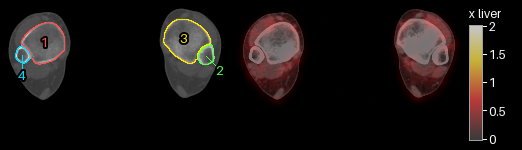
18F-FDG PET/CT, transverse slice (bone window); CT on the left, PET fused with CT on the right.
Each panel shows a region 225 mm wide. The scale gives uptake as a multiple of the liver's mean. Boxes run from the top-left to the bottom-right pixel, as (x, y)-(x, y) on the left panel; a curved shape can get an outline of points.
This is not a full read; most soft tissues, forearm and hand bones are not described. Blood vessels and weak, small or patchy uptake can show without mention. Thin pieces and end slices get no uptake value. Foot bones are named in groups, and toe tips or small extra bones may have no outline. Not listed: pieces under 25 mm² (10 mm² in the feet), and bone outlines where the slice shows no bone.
Ankle or foot level.
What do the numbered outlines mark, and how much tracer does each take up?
1: right tibia, mean uptake 0.1 times the liver's
2: left fibula, mean uptake 0.1 times the liver's
3: left tibia, mean uptake 0.1 times the liver's
4: right fibula